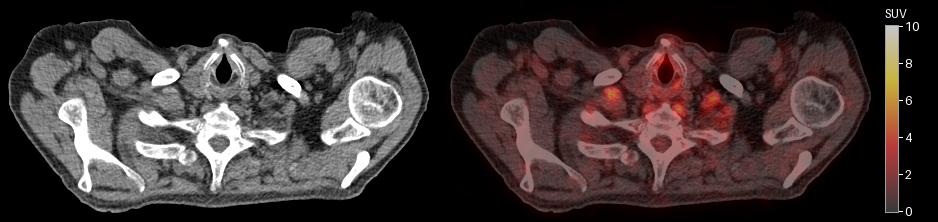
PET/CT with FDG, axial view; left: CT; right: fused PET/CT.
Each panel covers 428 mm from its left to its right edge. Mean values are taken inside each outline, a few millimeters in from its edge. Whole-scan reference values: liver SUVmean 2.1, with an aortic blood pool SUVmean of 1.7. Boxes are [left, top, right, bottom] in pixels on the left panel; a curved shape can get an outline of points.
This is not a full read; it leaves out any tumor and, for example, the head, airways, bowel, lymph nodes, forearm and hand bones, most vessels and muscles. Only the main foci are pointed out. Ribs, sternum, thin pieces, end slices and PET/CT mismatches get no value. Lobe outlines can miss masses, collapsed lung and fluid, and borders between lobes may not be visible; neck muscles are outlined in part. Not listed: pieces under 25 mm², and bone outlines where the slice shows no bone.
Lower neck and top of the chest.
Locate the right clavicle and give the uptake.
At [152, 69, 178, 86]; SUVmean about 1.1.
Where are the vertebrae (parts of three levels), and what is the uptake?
At [204, 103, 239, 125] and outline 203,123 220,131 239,129 243,139 256,143 232,155 223,166 219,185 214,190 210,188 212,165 195,145 and [180, 149, 196, 162]; SUVmean about 1.4.
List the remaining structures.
Left scapula: [322, 116, 371, 144] and [342, 151, 369, 187]; SUVmean about 0.8
Right thyroid lobe: [200, 78, 209, 96]
Left clavicle: [277, 75, 300, 97]; SUVmean about 0.5
Left rib: [246, 130, 283, 144]
Right ribs: [140, 112, 199, 130] and [137, 142, 184, 158]
Left deep back muscles: [224, 157, 257, 188]; SUVmean about 0.8
Left humerus: [348, 76, 401, 128]; SUVmean about 0.5
Left thyroid lobe: [242, 81, 247, 88]
Right scapula: outline 71,98 82,101 95,144 126,169 114,162 91,162 88,166 91,180 88,191 79,187 84,165 74,145 74,130 59,117 61,106; SUVmean about 1.0
Right deep back muscles: [175, 157, 209, 184]; SUVmean about 0.6
There is a focus of increased uptake in the lower neck, right of the midline, next to the right clavicle (peak SUV 5.6 in this picture), at [163, 88, 177, 101]. There is a focus of increased uptake in the lower neck, left of the midline (peak SUV 5.1 in this picture), at [262, 93, 276, 107]. A focus of increased uptake lies in the lower neck, left of the midline, next to the spine, at [231, 101, 241, 116]; peak SUV 4.9 in this picture. Focal uptake in the lower neck, near the midline, at [230, 80, 238, 90]: peak SUV 4.4 in this picture. Focal uptake in the lower neck, near the midline, at [213, 55, 226, 67]: peak SUV 4.0 in this picture. There is a focus of increased uptake in the lower neck, near the midline, next to the spine (peak SUV 3.5 in this picture), at [203, 106, 209, 113]. At the edge of a vertebra, degenerative change or muscle can take up FDG; infection, inflammation or a tumor can look the same.